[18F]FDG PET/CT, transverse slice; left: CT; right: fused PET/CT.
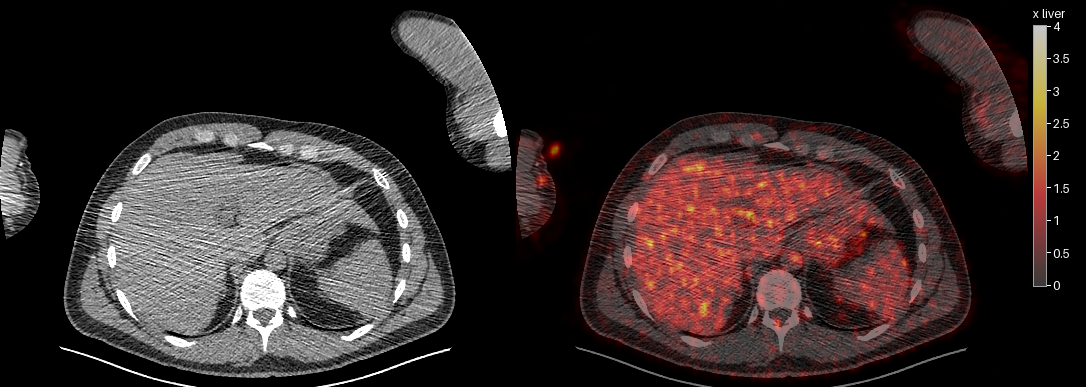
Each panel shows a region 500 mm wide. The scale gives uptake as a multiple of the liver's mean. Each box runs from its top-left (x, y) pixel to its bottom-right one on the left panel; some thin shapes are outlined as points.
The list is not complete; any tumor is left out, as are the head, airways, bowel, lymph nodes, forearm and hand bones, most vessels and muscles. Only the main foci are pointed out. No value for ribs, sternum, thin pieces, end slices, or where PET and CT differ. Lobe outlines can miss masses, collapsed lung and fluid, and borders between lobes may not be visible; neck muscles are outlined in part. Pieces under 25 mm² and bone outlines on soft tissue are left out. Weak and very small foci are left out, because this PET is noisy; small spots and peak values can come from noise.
Abdomen.
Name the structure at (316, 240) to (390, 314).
Spleen, about 0.7 x liver.
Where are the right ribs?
At (134, 153) to (150, 172) and (112, 202) to (122, 220) and (107, 245) to (114, 266) and (117, 290) to (134, 317) and (234, 308) to (241, 321) and (164, 336) to (193, 346).
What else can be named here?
Right paraspinal muscles: (200, 328) to (260, 358); about 0.1 x liver
Aorta: (264, 250) to (286, 269); about 1.0 x liver
Sternum: (256, 143) to (267, 147)
Vertebrae (parts of two levels): (241, 270) to (285, 323) and (248, 322) to (280, 351)
Portal or splenic vein: (222, 207) to (234, 220)
IVC: (226, 247) to (246, 260); about 1.0 x liver
Left paraspinal muscles: (271, 327) to (336, 358); about 0.1 x liver
Left ribs: (374, 170) to (388, 187) and (397, 210) to (407, 226) and (403, 244) to (410, 261) and (394, 279) to (404, 301) and (288, 308) to (294, 316) and (341, 324) to (371, 340)
Liver: (116, 152) to (374, 334); here 1.1 times the whole liver's mean
Left humerus: (493, 111) to (506, 136)
Stomach with its contents: (275, 213) to (346, 260); about 1.0 x liver; within 1 cm of its outline or inside it: up to 2.7 x liver
Focal uptake beside the right arm, where the CT shows air, at (35, 146) to (41, 153): up to 2.7 x liver. Uptake in or beside an arm can be tracer in a vein, in tubing or on the skin.